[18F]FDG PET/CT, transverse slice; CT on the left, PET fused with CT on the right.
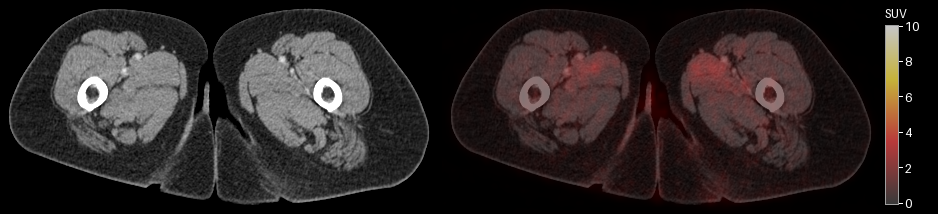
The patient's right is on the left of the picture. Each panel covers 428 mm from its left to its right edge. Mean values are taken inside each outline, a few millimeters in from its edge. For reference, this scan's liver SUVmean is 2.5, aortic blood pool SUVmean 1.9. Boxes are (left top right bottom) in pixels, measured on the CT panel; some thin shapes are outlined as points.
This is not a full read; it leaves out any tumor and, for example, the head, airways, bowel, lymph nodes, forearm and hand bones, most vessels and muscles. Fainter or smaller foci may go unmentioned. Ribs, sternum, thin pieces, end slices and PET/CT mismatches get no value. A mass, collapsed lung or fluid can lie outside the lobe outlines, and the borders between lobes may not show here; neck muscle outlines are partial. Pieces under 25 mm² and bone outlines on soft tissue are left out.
Level of the upper thighs, below the pelvic bones.
Structures:
- Left gluteus maximus: (332 133 359 161); SUVmean 0.6
- Right gluteus maximus: (82 131 101 144)
- Left femur: (313 77 341 111); SUVmean 1.0
- Right femur: (77 76 107 110); SUVmean 0.8